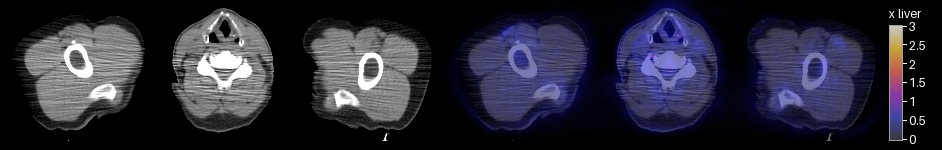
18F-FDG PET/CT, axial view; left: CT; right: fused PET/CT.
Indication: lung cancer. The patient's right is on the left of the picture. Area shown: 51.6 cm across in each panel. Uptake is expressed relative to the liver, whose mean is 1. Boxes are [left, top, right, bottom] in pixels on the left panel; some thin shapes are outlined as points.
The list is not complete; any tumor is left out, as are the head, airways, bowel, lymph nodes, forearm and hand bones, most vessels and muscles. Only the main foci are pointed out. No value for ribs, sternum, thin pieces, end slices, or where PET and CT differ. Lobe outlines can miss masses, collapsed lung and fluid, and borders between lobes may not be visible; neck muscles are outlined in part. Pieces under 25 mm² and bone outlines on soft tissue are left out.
Level of the middle cervical spine.
Outlined structures:
Left humerus: [358, 53, 382, 90]; mean uptake 0.3 times the liver's
Right humerus: [65, 42, 92, 78]; mean uptake 0.5 times the liver's
Left scapula: [335, 91, 357, 106]
Right scapula: [90, 85, 115, 99]
Cervical vertebrae (parts of two levels): [210, 52, 238, 68] and [235, 59, 240, 66] and [199, 60, 214, 73] and [235, 63, 250, 72] and outline 199,65 202,69 215,74 221,81 227,81 234,73 249,70 250,73 245,77 235,77 228,86 220,88 215,78 198,71